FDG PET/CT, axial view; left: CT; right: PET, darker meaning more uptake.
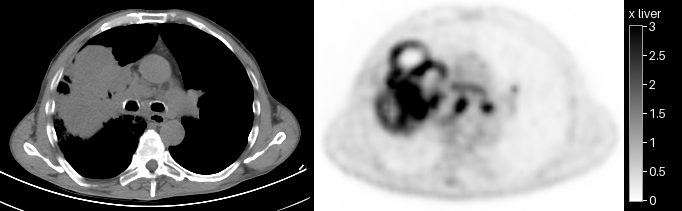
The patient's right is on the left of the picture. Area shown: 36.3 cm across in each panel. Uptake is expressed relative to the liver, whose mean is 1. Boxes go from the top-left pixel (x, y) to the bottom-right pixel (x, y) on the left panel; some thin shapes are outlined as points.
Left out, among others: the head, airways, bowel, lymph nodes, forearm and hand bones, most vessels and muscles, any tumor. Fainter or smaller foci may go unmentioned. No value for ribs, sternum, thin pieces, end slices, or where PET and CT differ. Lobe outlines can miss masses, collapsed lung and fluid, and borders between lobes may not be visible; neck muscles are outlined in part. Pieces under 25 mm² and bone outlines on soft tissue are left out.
Thoracic level.
Structures:
Left lower lobe: (169, 118) to (244, 173); mean uptake 0.2 times the liver's
Right lower lobe: (65, 116) to (145, 178); mean uptake 0.5 times the liver's
Left upper lobe: (159, 24) to (253, 145); mean uptake 0.2 times the liver's
Aorta: (140, 55) to (171, 82) and (160, 119) to (185, 145); mean uptake 0.9 times the liver's
Pulmonary artery: (169, 88) to (190, 112)
Left deep back muscles: (158, 178) to (186, 195); mean uptake 0.5 times the liver's
Right deep back muscles: (116, 179) to (149, 196); mean uptake 0.6 times the liver's
Left scapula: outline (280, 132) (285, 135) (280, 143) (273, 143) (255, 158) (247, 162) (244, 161) (264, 148)
Right scapula: outline (25, 143) (32, 145) (53, 165) (60, 166) (63, 170) (59, 171) (55, 169) (38, 155) (29, 154) (24, 148)
Sternum: (138, 13) to (166, 22)
Vertebrae (parts of two levels): (151, 132) to (160, 143) and outline (149, 132) (152, 135) (150, 138) (162, 147) (162, 163) (182, 178) (178, 180) (156, 173) (158, 162) (151, 158) (144, 164) (151, 176) (137, 177) (121, 184) (120, 178) (138, 167) (136, 151) (141, 137) and (150, 181) to (155, 196)
Right ribs: (51, 69) to (62, 88) and (46, 101) to (53, 113) and (47, 126) to (56, 145) and (119, 155) to (137, 178) and outline (60, 159) (64, 160) (82, 178) (83, 183) (87, 185) (77, 183) (60, 163)
Left ribs: (199, 24) to (231, 49) and (247, 70) to (257, 88) and (252, 102) to (259, 114) and (248, 127) to (257, 147) and outline (167, 152) (177, 164) (195, 174) (212, 175) (233, 163) (237, 163) (237, 166) (218, 180) (192, 180) (165, 162)
Increased uptake in the chest, right of the midline, next to the right lower lobe covers (60, 41) to (134, 135) (peak over 3 x liver, where the scale ends). There is a focus of increased uptake in the chest, near the midline, next to the right lower lobe (peak over 3 x liver, where the scale ends), at (126, 81) to (169, 125). Focal uptake at the edge of the pulmonary artery, at (165, 100) to (178, 115): peak over 3 x liver, where the scale ends.